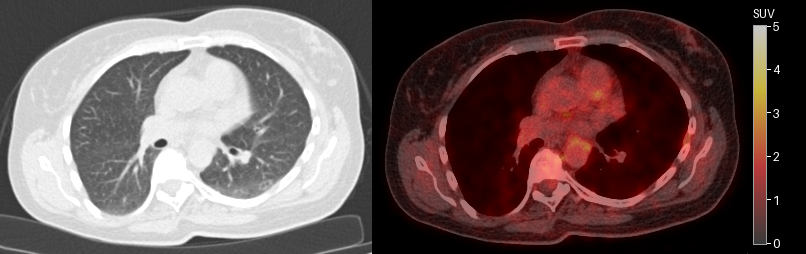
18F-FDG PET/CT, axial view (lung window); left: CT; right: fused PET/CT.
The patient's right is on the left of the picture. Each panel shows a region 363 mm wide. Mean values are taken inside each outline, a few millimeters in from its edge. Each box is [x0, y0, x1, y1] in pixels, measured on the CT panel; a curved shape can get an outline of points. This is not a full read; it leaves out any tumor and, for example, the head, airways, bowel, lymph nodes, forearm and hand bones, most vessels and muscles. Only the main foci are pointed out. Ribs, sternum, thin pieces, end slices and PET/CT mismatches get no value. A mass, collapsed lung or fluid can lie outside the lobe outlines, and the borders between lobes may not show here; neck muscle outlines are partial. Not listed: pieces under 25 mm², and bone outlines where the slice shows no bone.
Thoracic level.
Anatomy and uptake:
Lower lobe of the left lung: [199, 136, 306, 198]; mean SUV 0.7
Lower lobe of the right lung: [76, 143, 160, 215]; mean SUV 0.7
Upper lobe of the left lung: [207, 45, 312, 144]; mean SUV 0.5
Upper lobe of the right lung: [70, 50, 189, 164]; mean SUV 0.5
Left atrium: [195, 122, 211, 130]
Aorta: [165, 79, 204, 110] and [188, 143, 212, 167]; mean SUV 1.5
Pulmonary trunk: [201, 60, 234, 98]; mean SUV 1.4
Pulmonary artery: [147, 123, 181, 139]
Left paraspinal muscles: [182, 199, 223, 219]; mean SUV 0.8
Right paraspinal muscles: [145, 204, 172, 224]; mean SUV 0.7
Left scapula: [304, 138, 335, 186]
Right scapula: [39, 156, 79, 204]
Sternum: [177, 36, 209, 49]
Vertebrae (parts of two levels): [153, 150, 184, 183] and [178, 184, 192, 192] and [158, 188, 192, 210] and [158, 191, 166, 195]; mean SUV 1.8
Right ribs: [91, 48, 138, 82] and [64, 117, 70, 136] and [64, 148, 70, 162] and [71, 171, 81, 190] and [136, 180, 156, 213] and [85, 200, 101, 218]
Left ribs: [247, 40, 277, 61] and [304, 90, 314, 109] and [312, 117, 318, 133] and [302, 143, 312, 161] and [276, 168, 298, 192] and outline 189,172 206,187 225,197 247,200 268,196 252,206 221,203 208,198 191,183 187,177